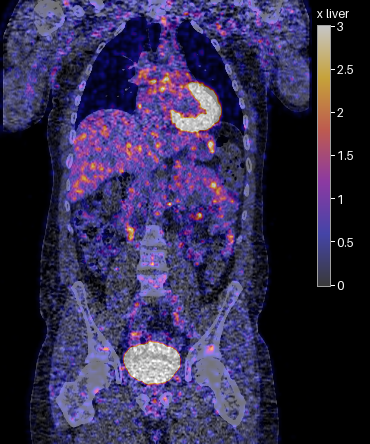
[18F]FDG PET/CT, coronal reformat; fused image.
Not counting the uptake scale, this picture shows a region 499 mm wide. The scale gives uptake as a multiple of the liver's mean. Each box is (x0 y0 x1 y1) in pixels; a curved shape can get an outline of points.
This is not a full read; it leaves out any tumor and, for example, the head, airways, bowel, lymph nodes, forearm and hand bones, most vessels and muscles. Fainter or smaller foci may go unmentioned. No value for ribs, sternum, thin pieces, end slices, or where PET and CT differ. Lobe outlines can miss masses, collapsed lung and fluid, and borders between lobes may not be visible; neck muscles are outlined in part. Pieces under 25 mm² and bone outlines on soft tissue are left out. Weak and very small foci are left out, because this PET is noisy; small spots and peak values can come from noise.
The plane lies in the middle of the trunk.
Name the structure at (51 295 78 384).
Right gluteus medius, mean uptake 0.3 times the liver's.
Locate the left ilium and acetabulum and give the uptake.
Outline 232,281 237,281 240,284 241,291 222,324 217,347 220,357 218,361 204,359 199,364 191,365 189,369 190,379 185,380 183,372 185,371 186,356 191,347 204,335 207,328 218,316 228,286; mean uptake 0.5 times the liver's.
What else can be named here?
Left lower lobe: (238 127 243 131)
Portal and splenic vein: (172 167 176 170)
Left humerus: (250 0 281 22); mean uptake 0.3 times the liver's
Left ventricle: (173 89 208 122); mean uptake 1.9 times the liver's
Stomach: (185 132 215 160); mean uptake 1.1 times the liver's
Left ribs: (191 21 201 33) and (211 38 218 49) and (225 64 231 74) and (232 81 237 90) and (239 98 243 107) and (243 114 246 126) and (244 135 248 148) and (247 158 250 170) and (244 185 248 194) and (242 211 246 219) and (237 236 241 242)
Right middle lobe: (79 81 137 106); mean uptake 0.3 times the liver's
Right femur: (56 362 111 427); mean uptake 0.3 times the liver's
Right ribs: (115 23 123 34) and (96 42 104 52) and (86 64 91 74) and (80 81 84 90) and (75 97 79 105) and (71 113 76 122) and (69 130 74 143) and (66 154 72 168) and (66 180 68 188) and (65 201 68 210) and (68 224 72 232)
Left gluteus medius: (232 296 251 367); mean uptake 0.3 times the liver's
Right pubic bone: (136 394 148 409); mean uptake 0.5 times the liver's
Left atrium: (150 78 184 113); mean uptake 1.1 times the liver's
Right scapula: (73 6 82 17); mean uptake 0.5 times the liver's
Right clavicle: (90 0 102 9); mean uptake 0.5 times the liver's
Left adrenal gland: (173 179 177 191)
Aorta: (152 171 165 217) and (159 48 177 59); mean uptake 0.8 times the liver's
Left upper lobe: (179 21 242 126); mean uptake 0.3 times the liver's
Right iliac vein: (131 295 138 314)
Inferior vena cava: (132 158 148 211) and (140 117 160 134); mean uptake 0.7 times the liver's
Right ilium and acetabulum: outline 75,281 81,281 93,320 118,359 121,372 120,383 117,383 115,372 111,368 106,368 103,365 87,365 88,363 85,361 88,354 88,333 80,306 77,304 71,289; mean uptake 0.4 times the liver's
Left femur: (194 358 244 425); mean uptake 0.2 times the liver's
Right upper lobe: (88 18 145 80); mean uptake 0.3 times the liver's
Right lower lobe: outline 86,104 134,107 130,113 116,107 102,107 87,113 75,126 77,108
Liver: (70 110 193 201); here 1.0 times the whole liver's mean
Left gluteus minimus: (221 315 238 368); mean uptake 0.4 times the liver's
Pancreas: (177 158 193 178); mean uptake 0.8 times the liver's
Right iliopsoas: (85 236 137 342); mean uptake 0.2 times the liver's
Left clavicle: (211 0 219 3)
Vertebrae (parts of five levels): (148 0 165 3) and (149 4 164 17) and (140 226 165 244) and (136 249 168 270) and (136 275 166 295); mean uptake 0.7 times the liver's
Pulmonary artery: (148 60 182 74); mean uptake 0.7 times the liver's
Right atrium: (138 91 161 119); mean uptake 0.9 times the liver's
Left pubic bone: (159 391 170 408); mean uptake 1.1 times the liver's
Right gluteus minimus: outline 79,312 83,318 87,333 85,354 76,371 66,379 76,354 77,315; mean uptake 0.3 times the liver's
Left iliopsoas: (168 234 226 340); mean uptake 0.3 times the liver's
Left iliac vein: outline 164,286 170,292 176,311 184,324 182,332 176,326 171,308 162,301; mean uptake 0.9 times the liver's
Right humerus: (33 0 64 36); mean uptake 0.2 times the liver's
Myocardium: outline 188,84 203,86 213,98 217,110 211,124 196,129 185,129 173,124 172,117 179,122 195,123 204,120 209,113 209,106 205,98 198,90 185,88 185,85; above 3 times the liver's mean, the top of the scale
Left scapula: (233 0 242 6)
Urinary bladder: (132 360 171 377); peak above 3 times the liver's mean, the top of the scale
On PET there is increased uptake at (123 341 179 383), in or next to the urinary bladder (peak above 3 times the liver's mean, the top of the scale). The bladder's area of uptake on PET is larger than its outline on the CT.
There is increased uptake at (127 227 133 239) (peak above 3 times the liver's mean, the top of the scale).